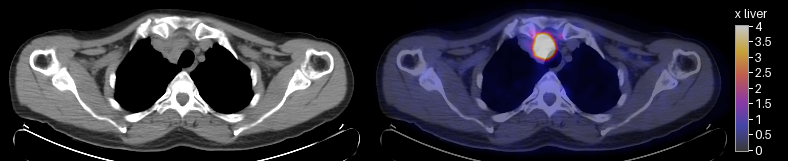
FDG PET/CT, transverse slice; left: CT; right: fused PET/CT.
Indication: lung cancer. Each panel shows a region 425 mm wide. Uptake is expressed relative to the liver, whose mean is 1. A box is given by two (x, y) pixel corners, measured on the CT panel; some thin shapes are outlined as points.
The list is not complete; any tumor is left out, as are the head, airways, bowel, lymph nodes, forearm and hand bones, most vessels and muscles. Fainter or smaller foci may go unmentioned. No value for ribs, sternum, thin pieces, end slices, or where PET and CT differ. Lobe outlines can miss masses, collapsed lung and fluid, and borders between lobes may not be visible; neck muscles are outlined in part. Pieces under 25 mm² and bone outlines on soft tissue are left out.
Thoracic level.
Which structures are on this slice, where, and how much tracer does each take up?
Left upper lobe, (191, 44)-(252, 113), mean uptake 0.2 times the liver's. Right upper lobe, (114, 39)-(179, 112), mean uptake 0.2 times the liver's. The left deep back muscles are at (185, 111)-(207, 128), mean uptake 0.4 times the liver's. Right deep back muscles (155, 109)-(178, 127): mean uptake 0.3 times the liver's. Left clavicle (195, 23)-(219, 39): mean uptake 0.5 times the liver's. Right clavicle at (151, 22)-(170, 36). The left humerus is at (301, 49)-(333, 79), mean uptake 0.2 times the liver's. The right humerus is at (29, 49)-(60, 76), mean uptake 0.3 times the liver's. Left scapula outline (297, 70) (310, 80) (308, 86) (288, 95) (277, 109) (256, 125) (235, 134) (236, 130) (255, 122) (282, 100) (289, 81): mean uptake 0.3 times the liver's. Right scapula outline (62, 68) (72, 78) (79, 97) (86, 105) (93, 108) (99, 116) (110, 119) (125, 130) (121, 131) (110, 121) (94, 116) (71, 91) (58, 88) (52, 77): mean uptake 0.5 times the liver's. The sternum is at (162, 16)-(180, 28) and (185, 18)-(199, 28). Vertebrae (parts of two levels): (170, 72)-(193, 89) and (158, 87)-(204, 115). Right ribs at (130, 32)-(144, 49) and (110, 74)-(115, 87) and (126, 88)-(170, 121) and (110, 100)-(119, 109). The left ribs are at (220, 39)-(236, 58) and (250, 67)-(257, 85) and outline (195, 89) (197, 89) (197, 93) (202, 100) (214, 112) (225, 115) (241, 115) (242, 117) (236, 121) (228, 121) (215, 116) (198, 101) (194, 94) and (250, 95)-(258, 105).
There is a focus of increased uptake in the chest, near the midline, next to the right upper lobe and the right clavicle (peak above 4 times the liver's mean, the top of the scale), at (163, 31)-(190, 61).